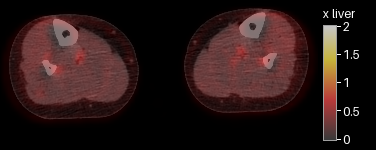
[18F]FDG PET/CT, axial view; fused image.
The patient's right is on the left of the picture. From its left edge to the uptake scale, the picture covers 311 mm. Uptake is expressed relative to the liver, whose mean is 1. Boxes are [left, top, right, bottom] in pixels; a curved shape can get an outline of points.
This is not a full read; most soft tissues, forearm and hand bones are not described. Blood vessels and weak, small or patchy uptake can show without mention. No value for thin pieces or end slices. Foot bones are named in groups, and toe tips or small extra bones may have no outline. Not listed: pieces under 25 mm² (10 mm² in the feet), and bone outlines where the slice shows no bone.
The slice passes through the lower legs.
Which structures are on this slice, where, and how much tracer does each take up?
The left fibula is at [263, 53, 275, 68]. The right fibula is at [43, 60, 55, 74]. Left tibia [239, 12, 265, 38]: mean uptake 0.1 times the liver's. The right tibia is at [53, 19, 77, 46], mean uptake 0.1 times the liver's.